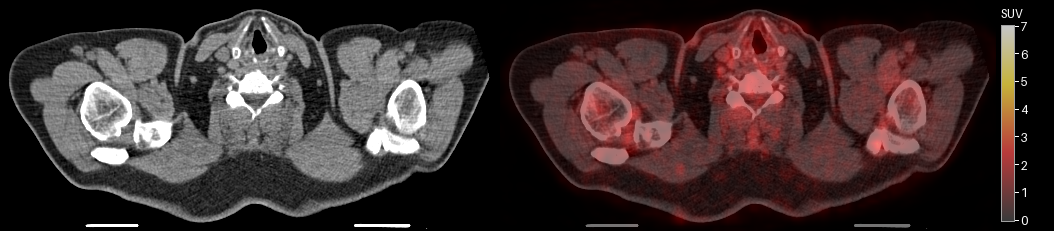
[18F]FDG PET/CT, axial slice; left: CT; right: fused PET/CT.
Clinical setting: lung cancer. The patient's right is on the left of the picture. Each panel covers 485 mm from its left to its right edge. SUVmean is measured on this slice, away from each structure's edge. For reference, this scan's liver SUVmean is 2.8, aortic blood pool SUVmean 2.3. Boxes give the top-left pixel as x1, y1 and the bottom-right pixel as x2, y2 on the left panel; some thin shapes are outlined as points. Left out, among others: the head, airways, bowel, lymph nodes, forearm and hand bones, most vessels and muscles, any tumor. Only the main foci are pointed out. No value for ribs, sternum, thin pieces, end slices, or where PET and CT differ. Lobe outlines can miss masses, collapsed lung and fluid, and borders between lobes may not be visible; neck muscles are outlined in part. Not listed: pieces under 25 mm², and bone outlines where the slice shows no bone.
Lower neck.
The left deep back muscles (part) are at x1=262 y1=108 x2=284 y2=143, SUVmean 1.1. Right deep back muscles (part), x1=222 y1=111 x2=246 y2=141, SUVmean 1.2. Left clavicle at x1=366 y1=129 x2=380 y2=153. Right clavicle x1=133 y1=119 x2=172 y2=145: SUVmean 0.9. The left humerus is at x1=385 y1=80 x2=426 y2=136, SUVmean 1.2. Right humerus x1=80 y1=82 x2=131 y2=141: SUVmean 1.3. Left scapula x1=379 y1=124 x2=419 y2=154: SUVmean 1.1. Right scapula, x1=92 y1=148 x2=127 y2=165, SUVmean 1.0. The cervical vertebrae (parts of two levels) are at x1=227 y1=71 x2=278 y2=93 and outline 275,91 281,94 281,99 261,107 260,112 254,118 252,111 243,104 232,106 228,103 228,100 243,100 248,107 255,111 and x1=227 y1=93 x2=243 y2=101, SUVmean 1.9.